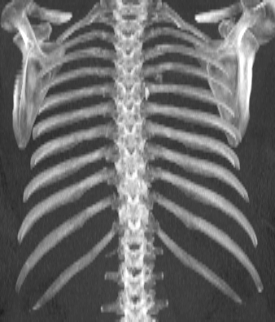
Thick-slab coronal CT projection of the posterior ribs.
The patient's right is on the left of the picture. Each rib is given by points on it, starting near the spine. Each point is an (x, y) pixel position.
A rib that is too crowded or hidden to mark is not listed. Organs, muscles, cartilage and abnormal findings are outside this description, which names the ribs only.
Right 1st rib: (102, 9)
Left 1st rib: (161, 7)
Right 2nd rib: (101, 18) (78, 25) (58, 40)
Left 2nd rib: (159, 18)
Right 3rd rib: (100, 34) (79, 39)
Left 3rd rib: (158, 31)
Right 4th rib: (100, 51) (79, 54)
Left 4th rib: (158, 50) (179, 49)
Right 5th rib: (100, 71) (79, 72) (58, 79)
Left 5th rib: (158, 68) (179, 67) (200, 73)
Right 6th rib: (100, 89) (79, 94) (58, 99)
Left 6th rib: (158, 87) (179, 90) (200, 94)
Right 7th rib: (100, 109) (79, 115) (58, 121)
Left 7th rib: (158, 108) (179, 113) (200, 118)
Right 8th rib: (100, 130) (80, 136) (60, 144)
Left 8th rib: (159, 130) (180, 135) (201, 143)
Right 9th rib: (102, 153) (81, 161) (61, 170)
Left 9th rib: (160, 152) (181, 160) (203, 168)
Right 10th rib: (103, 175) (83, 186) (63, 196)
Left 10th rib: (161, 173) (183, 184) (205, 194)
Right 11th rib: (105, 202) (85, 214) (65, 229)
Left 11th rib: (163, 201) (185, 216) (206, 227)
Right 12th rib: (107, 238) (86, 259) (65, 276)
Left 12th rib: (165, 239) (186, 258) (207, 273)